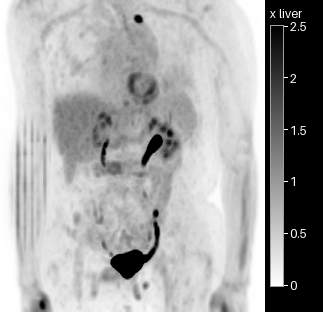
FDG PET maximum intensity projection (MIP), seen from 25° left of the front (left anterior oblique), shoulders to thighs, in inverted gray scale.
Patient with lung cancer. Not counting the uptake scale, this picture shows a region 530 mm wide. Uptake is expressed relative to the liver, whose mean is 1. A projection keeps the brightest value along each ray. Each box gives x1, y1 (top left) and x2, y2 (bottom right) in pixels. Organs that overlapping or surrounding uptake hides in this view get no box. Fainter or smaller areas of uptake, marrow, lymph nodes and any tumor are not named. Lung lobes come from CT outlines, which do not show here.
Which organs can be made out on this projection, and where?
| Structure | Location | Uptake |
|---|---|---|
| heart | x1=94 y1=64 x2=163 y2=112 | peak uptake 2.1 times the liver's mean |
| liver | x1=51 y1=91 x2=142 y2=185 | projected value about 1.1 x the liver's mean |
| spleen | x1=147 y1=91 x2=197 y2=150 | projected value about 0.9 x the liver's mean |
| right kidney | x1=78 y1=101 x2=117 y2=175 | peak above 2.5 times the liver's mean, the top of the scale |
| left kidney | x1=142 y1=111 x2=181 y2=172 | peak above 2.5 times the liver's mean, the top of the scale |
| urinary bladder | x1=109 y1=241 x2=158 y2=280 | peak above 2.5 times the liver's mean, the top of the scale |
A focus of increased uptake lies in the chest, left of the midline, at x1=132 y1=14 x2=144 y2=22; peak above 2.5 times the liver's mean, the top of the scale. Focal uptake in or next to an elbow, forearm or hand, at x1=38 y1=299 x2=45 y2=310: peak above 2.5 times the liver's mean, the top of the scale.
There is also increased uptake at x1=153 y1=221 x2=160 y2=245 and x1=152 y1=209 x2=158 y2=217 on this projection (highest among them: peak above 2.5 times the liver's mean, the top of the scale).